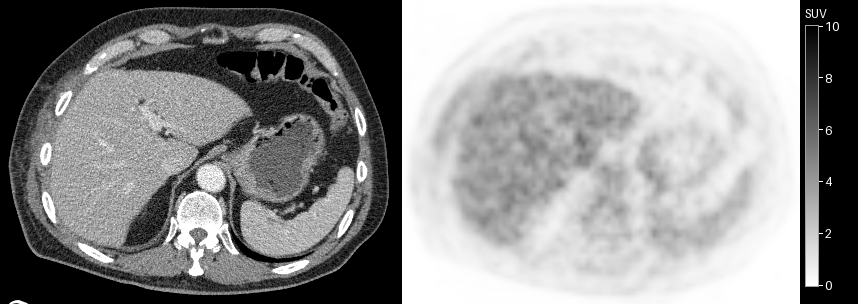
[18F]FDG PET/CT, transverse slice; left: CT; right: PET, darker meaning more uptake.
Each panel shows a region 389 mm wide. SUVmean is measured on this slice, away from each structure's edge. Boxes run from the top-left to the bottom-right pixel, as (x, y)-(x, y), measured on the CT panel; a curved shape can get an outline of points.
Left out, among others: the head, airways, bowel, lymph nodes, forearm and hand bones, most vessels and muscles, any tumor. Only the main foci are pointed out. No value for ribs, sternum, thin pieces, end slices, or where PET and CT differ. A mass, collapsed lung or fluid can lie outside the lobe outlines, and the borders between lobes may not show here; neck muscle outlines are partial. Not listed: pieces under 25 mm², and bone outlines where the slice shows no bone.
Abdominal level.
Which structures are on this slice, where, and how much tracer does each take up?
Anatomy and uptake:
Liver: (50, 68)-(250, 246); mean SUV 3.6
Lower lobe of the left lung: (236, 239)-(272, 261)
Spleen: (240, 167)-(353, 257); mean SUV 2.6, below the liver
Stomach with its contents: (225, 114)-(324, 201); mean SUV 1.9, below the liver
Aorta: (196, 164)-(224, 190); mean SUV 3.4, similar to the liver
IVC: (160, 156)-(184, 173); mean SUV 3.5, similar to the liver
Portal or splenic vein: (137, 101)-(164, 132); mean SUV 3.1, similar to the liver
Left paraspinal muscles: (202, 253)-(259, 281); mean SUV 1.4
Right paraspinal muscles: (128, 248)-(189, 272); mean SUV 1.2
Vertebrae (parts of two levels): (177, 191)-(221, 244) and (190, 250)-(202, 275); mean SUV 2.8
Right ribs: (86, 65)-(95, 72) and (56, 91)-(70, 113) and (40, 142)-(50, 163) and (42, 191)-(53, 221) and (167, 219)-(177, 240) and (79, 242)-(110, 261)
Left ribs: (354, 108)-(364, 133) and (357, 161)-(366, 180) and (339, 210)-(352, 235) and (219, 224)-(238, 254) and (273, 261)-(307, 274)